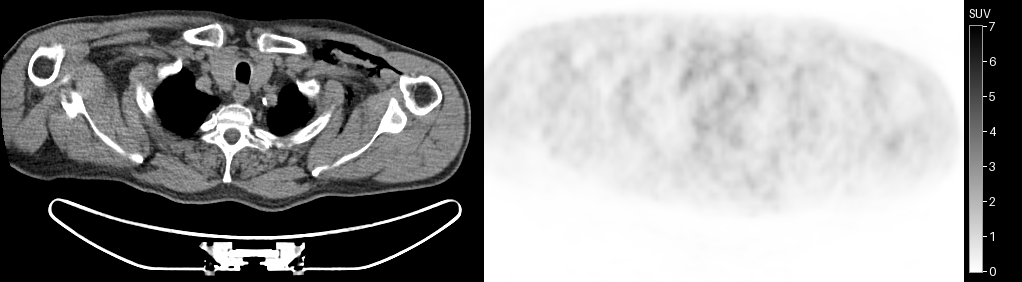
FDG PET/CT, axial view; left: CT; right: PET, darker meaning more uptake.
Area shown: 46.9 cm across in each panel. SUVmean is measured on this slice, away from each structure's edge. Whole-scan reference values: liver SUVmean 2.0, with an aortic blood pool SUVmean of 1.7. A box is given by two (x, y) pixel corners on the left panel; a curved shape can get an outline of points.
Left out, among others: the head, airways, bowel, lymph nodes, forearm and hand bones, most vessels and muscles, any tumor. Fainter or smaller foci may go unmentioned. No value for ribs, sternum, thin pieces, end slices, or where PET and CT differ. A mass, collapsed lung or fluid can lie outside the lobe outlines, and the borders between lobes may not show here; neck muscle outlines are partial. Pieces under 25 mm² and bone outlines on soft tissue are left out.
Level of the thoracic inlet.
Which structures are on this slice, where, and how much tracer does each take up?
Left upper lobe at (269, 88)-(303, 134). The right upper lobe is at (155, 71)-(211, 134), SUVmean 0.6, well below the liver. Left thyroid lobe (250, 61)-(272, 90): SUVmean 1.4, below the liver. Right thyroid lobe, (211, 54)-(238, 89), SUVmean 1.5, below the liver. Left deep back muscles, (235, 148)-(270, 179), SUVmean 0.9. The right deep back muscles are at (188, 143)-(223, 177), SUVmean 1.0. Left clavicle (258, 33)-(304, 53): SUVmean 0.9. The right clavicle is at (184, 24)-(223, 46), SUVmean 1.0. The left humerus is at (400, 76)-(441, 115), SUVmean 0.5. Right humerus, (28, 46)-(62, 85), SUVmean 0.6. Left scapula, outline (392, 99) (406, 118) (398, 132) (381, 133) (356, 156) (313, 174) (315, 169) (333, 164) (366, 145) (377, 131), SUVmean 0.9. Right scapula, outline (73, 92) (79, 95) (97, 130) (127, 153) (138, 152) (141, 157) (139, 162) (114, 151) (95, 132) (85, 116) (69, 116) (63, 102) (69, 102), SUVmean 1.1. The vertebrae (parts of two levels) are at (217, 104)-(251, 123) and outline (218, 124) (247, 128) (255, 138) (267, 144) (267, 150) (263, 151) (251, 145) (238, 148) (228, 164) (230, 180) (223, 180) (228, 163) (223, 149) (217, 143) (201, 139) (204, 134) (213, 132), SUVmean 1.6. Right ribs at (158, 61)-(180, 79) and (137, 88)-(153, 114) and (202, 115)-(216, 130). The left ribs are at (297, 80)-(317, 96) and outline (328, 114) (330, 116) (327, 122) (313, 136) (289, 145) (291, 141) (288, 138) (291, 135) and (252, 124)-(282, 145).